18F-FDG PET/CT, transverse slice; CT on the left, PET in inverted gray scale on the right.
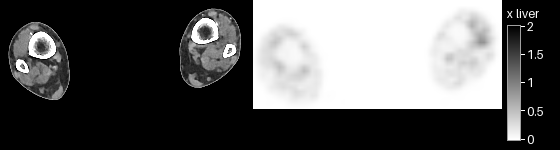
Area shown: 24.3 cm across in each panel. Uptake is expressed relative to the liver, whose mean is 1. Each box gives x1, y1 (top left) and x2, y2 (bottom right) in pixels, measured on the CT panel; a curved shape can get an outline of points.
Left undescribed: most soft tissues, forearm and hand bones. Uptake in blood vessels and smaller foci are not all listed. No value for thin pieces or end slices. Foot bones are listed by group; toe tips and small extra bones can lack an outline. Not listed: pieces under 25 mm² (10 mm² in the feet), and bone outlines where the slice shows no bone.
The slice passes through the lower legs.
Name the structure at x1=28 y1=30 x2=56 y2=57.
Right tibia, mean uptake 0.1 times the liver's.
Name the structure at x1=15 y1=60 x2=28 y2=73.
Right fibula.
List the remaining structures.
Left fibula: x1=223 y1=43 x2=236 y2=57
Left tibia: x1=191 y1=17 x2=219 y2=43; mean uptake 0.1 times the liver's